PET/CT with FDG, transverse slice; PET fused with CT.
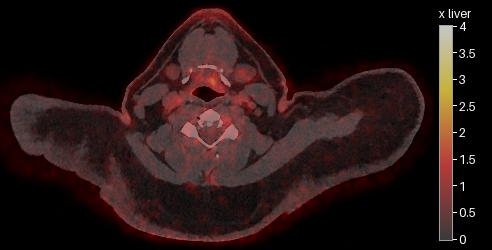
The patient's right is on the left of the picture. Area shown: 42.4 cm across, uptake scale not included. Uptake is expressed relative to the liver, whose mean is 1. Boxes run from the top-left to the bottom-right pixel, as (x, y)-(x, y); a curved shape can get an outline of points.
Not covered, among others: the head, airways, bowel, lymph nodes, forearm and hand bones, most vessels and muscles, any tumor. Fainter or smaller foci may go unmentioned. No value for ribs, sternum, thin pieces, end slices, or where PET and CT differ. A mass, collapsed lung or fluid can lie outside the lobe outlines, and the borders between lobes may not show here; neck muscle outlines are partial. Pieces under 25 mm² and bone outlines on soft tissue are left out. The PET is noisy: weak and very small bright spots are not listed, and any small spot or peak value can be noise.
The slice passes through the middle of the neck.
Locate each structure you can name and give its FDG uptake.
Cervical vertebrae (parts of two levels): (202, 111)-(216, 116) and outline (219, 117) (223, 118) (227, 126) (233, 124) (236, 136) (220, 140) (210, 150) (198, 140) (182, 133) (185, 123) (195, 124) (197, 118) (201, 118) (205, 124) (212, 126)
A focus of increased uptake lies in the middle of the neck, near the midline, in front of the spine, at (207, 75)-(215, 86); peak uptake 2.0 times the liver's mean.